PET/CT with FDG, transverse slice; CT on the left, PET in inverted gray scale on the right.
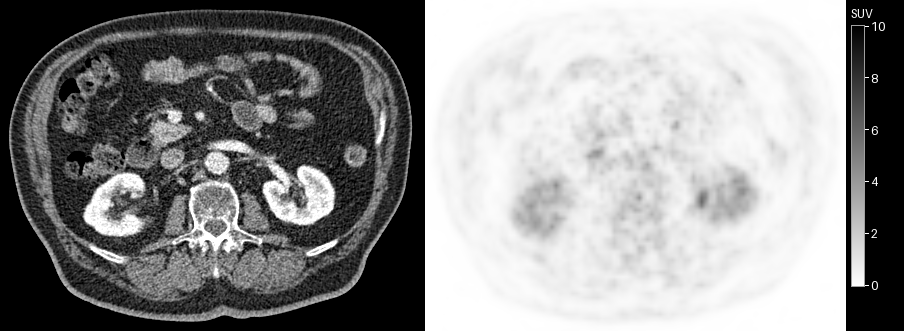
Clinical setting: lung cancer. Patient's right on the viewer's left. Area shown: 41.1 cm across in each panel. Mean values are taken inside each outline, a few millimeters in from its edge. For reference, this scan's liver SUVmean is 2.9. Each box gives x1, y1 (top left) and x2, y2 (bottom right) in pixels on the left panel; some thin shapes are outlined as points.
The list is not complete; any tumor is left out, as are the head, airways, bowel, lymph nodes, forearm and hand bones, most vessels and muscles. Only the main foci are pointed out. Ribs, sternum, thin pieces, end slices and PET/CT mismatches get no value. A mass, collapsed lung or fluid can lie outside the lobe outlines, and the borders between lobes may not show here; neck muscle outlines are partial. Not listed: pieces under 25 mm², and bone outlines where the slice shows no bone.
Abdomen.
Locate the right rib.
At x1=89 y1=244 x2=122 y2=262.
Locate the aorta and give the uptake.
At x1=204 y1=152 x2=228 y2=174; SUVmean 2.1, below the liver.
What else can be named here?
Pancreas: x1=150 y1=120 x2=186 y2=145; SUVmean 1.6, below the liver
Left psoas: x1=243 y1=193 x2=266 y2=229; SUVmean 0.6
Left deep back muscles: x1=224 y1=244 x2=297 y2=289; SUVmean 0.9
Right deep back muscles: x1=132 y1=247 x2=209 y2=294; SUVmean 0.8
Inferior vena cava: x1=161 y1=147 x2=183 y2=168; SUVmean 2.7, similar to the liver
Right psoas: x1=166 y1=197 x2=183 y2=233; SUVmean 0.9
Vertebrae (parts of two levels): x1=173 y1=182 x2=261 y2=250 and x1=224 y1=243 x2=230 y2=250; SUVmean 1.9
Right kidney: x1=84 y1=173 x2=143 y2=236; SUVmean 2.8, similar to the liver
Left kidney: x1=263 y1=166 x2=334 y2=225; SUVmean 2.9, similar to the liver
Left ribs: x1=377 y1=126 x2=383 y2=142 and x1=307 y1=240 x2=336 y2=254
Increased uptake in or close to the left kidney lies at x1=274 y1=193 x2=280 y2=206; peak SUV 5.8 in this picture.